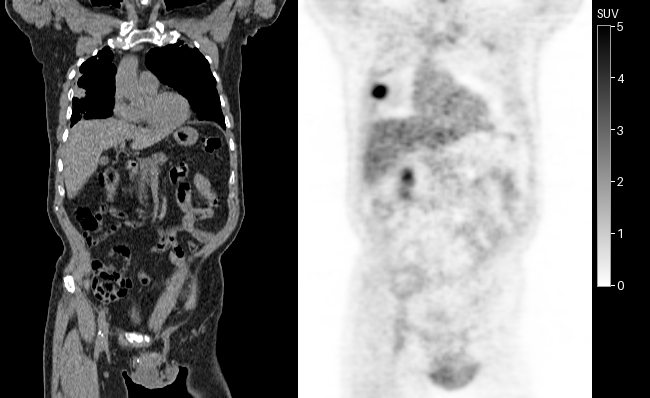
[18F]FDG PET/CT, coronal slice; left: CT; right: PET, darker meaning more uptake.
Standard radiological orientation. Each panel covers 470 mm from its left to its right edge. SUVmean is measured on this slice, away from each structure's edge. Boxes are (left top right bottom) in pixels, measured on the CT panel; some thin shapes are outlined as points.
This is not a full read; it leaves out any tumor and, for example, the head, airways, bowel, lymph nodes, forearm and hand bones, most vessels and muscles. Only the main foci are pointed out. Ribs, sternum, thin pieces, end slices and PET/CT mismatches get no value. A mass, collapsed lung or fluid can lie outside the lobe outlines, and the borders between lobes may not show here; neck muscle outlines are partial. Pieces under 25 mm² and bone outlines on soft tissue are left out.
The plane lies in the middle of the trunk.
Gallbladder: (100 156 107 164). Liver (63 118 170 198): SUVmean 2.3. Left lower lobe at (217 122 225 129) and (203 118 215 121). The right lower lobe is at (86 111 111 117). Right middle lobe, (70 77 114 125), SUVmean 0.7, well below the liver. Left upper lobe, (145 41 224 121), SUVmean 0.4, well below the liver. The right upper lobe is at (80 47 115 80), SUVmean 0.7, well below the liver. Pancreas outline 156,152 163,152 167,159 162,164 152,167 149,173 149,183 146,186 147,194 142,196 140,200 138,196 139,178 137,175 131,177 131,171 138,166 141,158 147,158: SUVmean 1.3, below the liver. The stomach is at (173 128 198 145), SUVmean 0.6, well below the liver. Myocardium outline 162,90 179,92 189,103 190,114 184,123 177,127 170,127 169,129 167,127 156,127 155,125 150,125 145,119 143,105 148,105 151,115 164,124 177,122 185,112 182,101 173,95 166,95 154,102 150,102 148,98 150,94 161,92: SUVmean 1.7, below the liver. The right atrium is at (113 90 137 121), SUVmean 1.7, below the liver. The left ventricle is at (144 96 184 123), SUVmean 1.7, below the liver. Right ventricle at (134 107 144 121). Aorta, (116 58 143 100), SUVmean 1.7, below the liver. Right external iliac or femoral artery at (95 310 104 350). Right external iliac or femoral vein: (103 321 108 343). Portal and splenic vein: (119 143 124 149). Main pulmonary artery, (139 71 157 93), SUVmean 1.5, below the liver. Right iliopsoas, (76 291 97 341), SUVmean 0.7. The left pubic bone near the pubic tubercle is at (145 336 149 341). Right pubic bone near the pubic tubercle: (125 332 141 341). The right ilium is at (63 274 73 292), SUVmean 0.9. Left clavicle: (155 23 163 33). The right clavicle is at (120 23 132 35), SUVmean 1.3. Sternum at (125 28 160 48). Right ribs: (92 49 96 55) and (77 58 83 65) and (68 69 73 78) and (68 88 71 98) and (67 107 71 119) and (63 130 67 140) and (58 158 61 170) and (58 186 63 194). The left ribs are at (174 32 179 38) and (194 41 198 48) and (205 56 210 63) and (213 71 218 82) and (220 96 223 106) and (225 116 228 127) and (229 139 233 149) and (230 171 233 181).
A focus of increased uptake lies in the right lung field, in or next to the right middle lobe, at (73 84 88 98); peak above SUV 5, the top of the scale.
There is increased uptake at (106 173 111 179) (peak SUV 4.6 in this picture).